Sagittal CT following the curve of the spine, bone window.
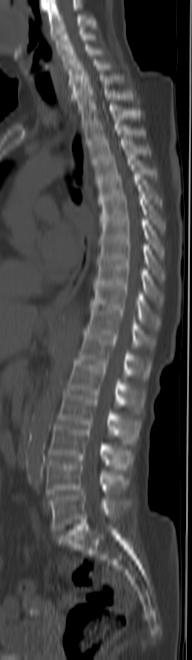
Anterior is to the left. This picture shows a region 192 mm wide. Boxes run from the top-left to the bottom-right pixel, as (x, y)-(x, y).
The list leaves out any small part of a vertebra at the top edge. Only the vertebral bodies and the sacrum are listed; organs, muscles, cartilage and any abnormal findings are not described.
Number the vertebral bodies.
[{"structure": "C2", "location": "(47, 0)-(66, 39) (only partly shown)"}, {"structure": "C3", "location": "(56, 35)-(70, 49)"}, {"structure": "C4", "location": "(62, 53)-(76, 65)"}, {"structure": "C5", "location": "(69, 65)-(83, 79)"}, {"structure": "C6", "location": "(73, 80)-(89, 94)"}, {"structure": "C7", "location": "(77, 93)-(94, 105)"}, {"structure": "T1", "location": "(82, 109)-(97, 124)"}, {"structure": "T2", "location": "(84, 125)-(103, 139)"}, {"structure": "T3", "location": "(89, 140)-(109, 160)"}, {"structure": "T4", "location": "(95, 160)-(115, 179)"}, {"structure": "T5", "location": "(98, 180)-(122, 199)"}, {"structure": "T6", "location": "(102, 195)-(127, 219)"}, {"structure": "T7", "location": "(102, 220)-(129, 239)"}, {"structure": "T8", "location": "(101, 240)-(129, 259)"}, {"structure": "T9", "location": "(97, 265)-(128, 284)"}, {"structure": "T10", "location": "(94, 285)-(125, 309)"}, {"structure": "T11", "location": "(88, 310)-(120, 334)"}, {"structure": "T12", "location": "(80, 335)-(111, 364)"}, {"structure": "L1", "location": "(69, 365)-(104, 394)"}, {"structure": "L2", "location": "(57, 395)-(96, 424)"}, {"structure": "L3", "location": "(49, 425)-(88, 459)"}, {"structure": "L4", "location": "(46, 460)-(82, 494)"}, {"structure": "L5", "location": "(50, 495)-(86, 529)"}, {"structure": "sacrum and coccyx", "location": "(59, 520)-(161, 639)"}]